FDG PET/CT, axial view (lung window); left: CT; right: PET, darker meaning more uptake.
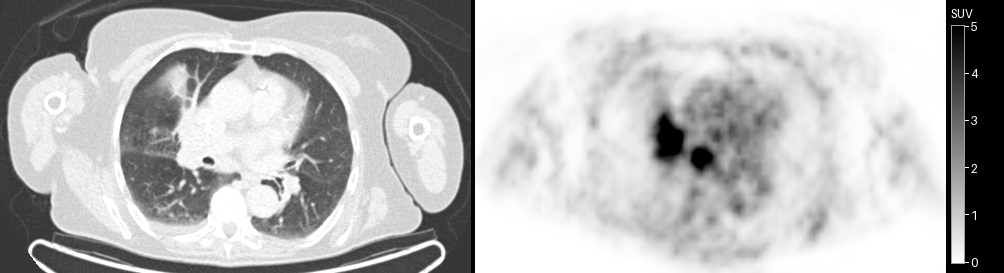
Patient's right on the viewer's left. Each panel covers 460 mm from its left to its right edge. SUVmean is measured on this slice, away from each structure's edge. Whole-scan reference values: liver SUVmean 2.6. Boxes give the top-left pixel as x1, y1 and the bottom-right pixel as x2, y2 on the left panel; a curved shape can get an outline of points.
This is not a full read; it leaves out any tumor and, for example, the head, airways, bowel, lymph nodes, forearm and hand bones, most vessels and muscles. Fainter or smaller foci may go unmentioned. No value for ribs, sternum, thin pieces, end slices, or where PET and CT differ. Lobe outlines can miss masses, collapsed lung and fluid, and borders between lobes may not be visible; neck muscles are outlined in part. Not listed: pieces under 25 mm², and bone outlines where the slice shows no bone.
The slice passes through the chest.
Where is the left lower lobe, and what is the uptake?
At x1=251 y1=176 x2=347 y2=239 and x1=261 y1=180 x2=283 y2=199; SUVmean 0.6, well below the liver.
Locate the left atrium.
At x1=244 y1=138 x2=262 y2=154.
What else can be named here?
Left humerus: x1=409 y1=117 x2=430 y2=139; SUVmean 0.7
Right middle lobe: x1=160 y1=116 x2=179 y2=154
Aorta: x1=209 y1=80 x2=250 y2=119 and x1=246 y1=184 x2=277 y2=217; SUVmean 2.0, below the liver
Right deep back muscles: x1=195 y1=241 x2=223 y2=254
Left ribs: x1=329 y1=80 x2=348 y2=109 and x1=352 y1=132 x2=357 y2=152 and x1=348 y1=169 x2=357 y2=194 and outline 341,207 339,216 333,225 316,242 308,246 300,246 307,242 306,240 312,233 316,232 335,210 and x1=244 y1=218 x2=257 y2=233
Left deep back muscles: x1=232 y1=244 x2=263 y2=256
Main pulmonary artery: x1=252 y1=78 x2=285 y2=120; SUVmean 2.2, below the liver
Pulmonary artery: x1=203 y1=133 x2=233 y2=154 and x1=289 y1=180 x2=296 y2=188
Right upper lobe: x1=120 y1=49 x2=242 y2=157; SUVmean 0.6, well below the liver
Right humerus: x1=44 y1=91 x2=65 y2=113; SUVmean 0.8
Right lower lobe: x1=121 y1=152 x2=239 y2=229; SUVmean 0.9, well below the liver
Sternum: x1=224 y1=40 x2=255 y2=52
Right ribs: x1=150 y1=43 x2=179 y2=66 and x1=114 y1=106 x2=123 y2=143 and x1=115 y1=163 x2=123 y2=189 and x1=129 y1=203 x2=154 y2=236 and x1=180 y1=217 x2=214 y2=240
Right scapula: outline 105,196 114,204 119,217 130,233 129,237 123,234 111,215 104,200
Left upper lobe: x1=252 y1=53 x2=353 y2=182; SUVmean 0.6, well below the liver
Vertebrae (parts of two levels): x1=212 y1=189 x2=242 y2=219 and outline 241,209 243,210 243,231 259,241 260,245 257,248 232,237 237,232 238,224 234,220 226,218 233,218 and x1=214 y1=224 x2=223 y2=237 and x1=224 y1=243 x2=231 y2=254
Focal uptake in the chest, near the midline, next to the pulmonary artery and the right lower lobe, at x1=215 y1=148 x2=233 y2=172: peak above SUV 5, the top of the scale. There is a focus of increased uptake in the chest, right of the midline, next to the right middle lobe and the pulmonary artery (peak above SUV 5, the top of the scale), at x1=180 y1=112 x2=209 y2=161.